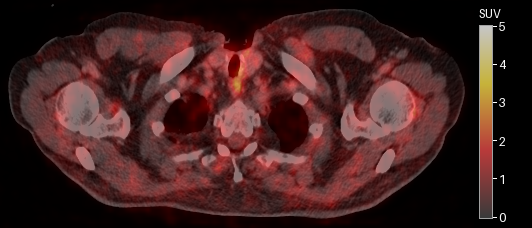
[18F]FDG PET/CT, axial view; fused image.
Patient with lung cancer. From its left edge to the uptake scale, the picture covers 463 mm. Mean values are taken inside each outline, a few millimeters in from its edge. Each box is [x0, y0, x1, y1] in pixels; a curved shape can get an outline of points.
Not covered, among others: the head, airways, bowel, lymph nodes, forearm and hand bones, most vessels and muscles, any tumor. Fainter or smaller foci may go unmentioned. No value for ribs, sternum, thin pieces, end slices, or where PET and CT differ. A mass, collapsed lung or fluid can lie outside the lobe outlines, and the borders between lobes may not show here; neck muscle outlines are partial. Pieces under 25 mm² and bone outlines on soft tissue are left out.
Lower neck and top of the chest.
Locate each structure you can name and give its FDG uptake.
The upper lobe of the left lung is at [270, 102, 306, 149], mean SUV 0.5. Upper lobe of the right lung at [166, 96, 205, 131]. The left lobe of the thyroid is at [242, 48, 262, 76], mean SUV 1.5. The right lobe of the thyroid is at [208, 50, 230, 67], mean SUV 1.2. Left paraspinal muscles, [243, 158, 271, 180], mean SUV 0.9. The right paraspinal muscles are at [201, 156, 231, 180], mean SUV 1.1. The left clavicle is at [283, 54, 317, 93], mean SUV 0.8. Right clavicle [158, 48, 192, 87]: mean SUV 0.8. Left humerus, [370, 81, 414, 133], mean SUV 0.6. The right humerus is at [55, 82, 99, 132], mean SUV 0.5. Left scapula [341, 103, 389, 139] and [377, 149, 395, 171]: mean SUV 0.7. The right scapula is at [81, 108, 129, 138] and [75, 147, 93, 168], mean SUV 0.7. The vertebrae (parts of three levels) are at [221, 101, 253, 116] and [221, 117, 252, 136] and [244, 144, 255, 151] and [244, 146, 255, 154] and [218, 146, 227, 153] and [231, 155, 241, 182] and [202, 155, 213, 165] and [257, 155, 270, 165], mean SUV 0.9. Right ribs: [166, 90, 179, 101] and [213, 115, 221, 125] and [153, 122, 163, 135] and [175, 152, 199, 160]. The left ribs are at [293, 93, 306, 104] and [252, 114, 260, 126] and [309, 124, 322, 137] and [269, 152, 305, 163].